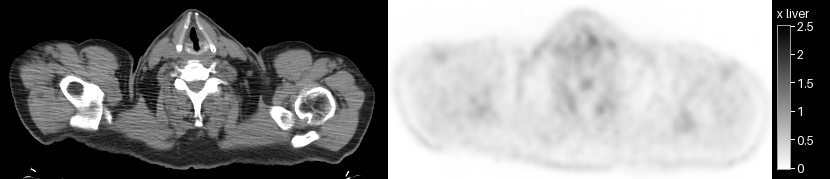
[18F]FDG PET/CT, transverse slice; CT on the left, PET in inverted gray scale on the right.
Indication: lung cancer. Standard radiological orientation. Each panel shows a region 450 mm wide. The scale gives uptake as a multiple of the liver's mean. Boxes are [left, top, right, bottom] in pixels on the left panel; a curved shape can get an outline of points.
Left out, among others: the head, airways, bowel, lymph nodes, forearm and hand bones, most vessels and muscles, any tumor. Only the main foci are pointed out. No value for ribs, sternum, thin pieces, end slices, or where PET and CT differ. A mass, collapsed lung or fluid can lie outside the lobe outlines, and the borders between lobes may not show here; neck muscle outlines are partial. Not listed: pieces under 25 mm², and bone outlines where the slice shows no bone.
Level of the lower cervical spine.
Left deep back muscles (part), [204, 98, 224, 128], mean uptake 0.6 times the liver's. The right deep back muscles (part) are at [166, 95, 189, 125], mean uptake 0.6 times the liver's. Left clavicle, [271, 107, 294, 128], mean uptake 0.4 times the liver's. Left humerus, [295, 87, 334, 124], mean uptake 0.3 times the liver's. Right humerus, [60, 75, 102, 108], mean uptake 0.4 times the liver's. The left scapula is at [293, 130, 319, 145]. Right scapula, [71, 103, 102, 127], mean uptake 0.5 times the liver's. The cervical vertebrae (parts of two levels) are at [171, 62, 215, 80] and outline 212,78 226,83 219,83 216,90 207,92 200,102 201,124 198,126 195,124 195,107 188,92 175,82 178,79 182,81 191,92 197,94, mean uptake 0.5 times the liver's.